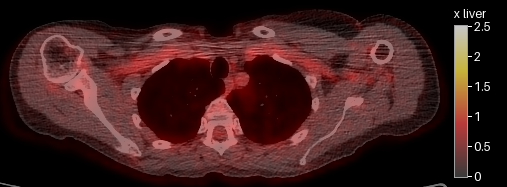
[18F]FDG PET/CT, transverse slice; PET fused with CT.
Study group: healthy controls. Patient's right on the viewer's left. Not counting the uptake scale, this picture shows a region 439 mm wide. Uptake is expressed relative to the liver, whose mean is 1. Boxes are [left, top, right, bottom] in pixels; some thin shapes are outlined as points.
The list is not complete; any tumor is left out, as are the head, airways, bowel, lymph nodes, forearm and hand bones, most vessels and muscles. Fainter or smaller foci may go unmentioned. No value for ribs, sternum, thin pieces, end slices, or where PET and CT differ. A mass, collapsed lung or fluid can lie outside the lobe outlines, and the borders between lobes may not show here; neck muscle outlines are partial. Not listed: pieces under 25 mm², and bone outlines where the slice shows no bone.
Thoracic level.
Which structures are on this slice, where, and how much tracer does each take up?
Anatomy and uptake:
- Left lower lobe: [244, 128, 267, 142]
- Left upper lobe: [228, 57, 309, 140]; mean uptake 0.3 times the liver's
- Right upper lobe: [139, 58, 224, 139]; mean uptake 0.3 times the liver's
- Left deep back muscles: [226, 146, 250, 162]; mean uptake 0.5 times the liver's
- Right deep back muscles: [189, 146, 217, 163]; mean uptake 0.4 times the liver's
- Left clavicle: [253, 26, 274, 37]
- Right clavicle: [153, 29, 181, 40]
- Left humerus: [370, 39, 393, 64]; mean uptake 0.3 times the liver's
- Right humerus: [40, 35, 82, 83]; mean uptake 0.3 times the liver's
- Left scapula: outline 349,96 359,97 362,101 345,112 336,130 311,147 305,157 305,162 301,163 300,161 307,150 333,130 342,116 345,101
- Right scapula: outline 81,68 96,83 97,100 107,120 118,132 135,142 139,154 119,148 113,135 85,105 83,93 79,89 65,88 63,84; mean uptake 0.5 times the liver's
- Vertebrae (parts of two levels): [206, 98, 233, 117] and [201, 119, 236, 152]
- Right ribs: [152, 61, 168, 72] and [130, 89, 139, 98] and [134, 115, 140, 128] and [199, 118, 206, 132] and [154, 141, 170, 148]
- Left ribs: [274, 55, 291, 65] and [306, 76, 316, 86] and [312, 98, 317, 109] and [233, 119, 241, 132] and [292, 130, 307, 143]